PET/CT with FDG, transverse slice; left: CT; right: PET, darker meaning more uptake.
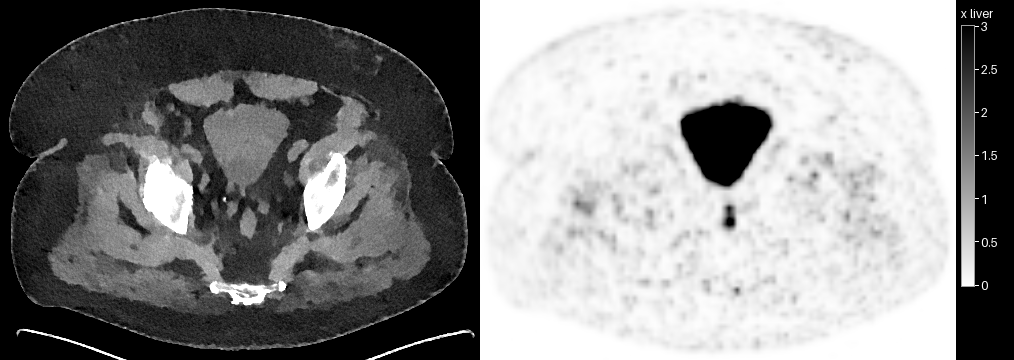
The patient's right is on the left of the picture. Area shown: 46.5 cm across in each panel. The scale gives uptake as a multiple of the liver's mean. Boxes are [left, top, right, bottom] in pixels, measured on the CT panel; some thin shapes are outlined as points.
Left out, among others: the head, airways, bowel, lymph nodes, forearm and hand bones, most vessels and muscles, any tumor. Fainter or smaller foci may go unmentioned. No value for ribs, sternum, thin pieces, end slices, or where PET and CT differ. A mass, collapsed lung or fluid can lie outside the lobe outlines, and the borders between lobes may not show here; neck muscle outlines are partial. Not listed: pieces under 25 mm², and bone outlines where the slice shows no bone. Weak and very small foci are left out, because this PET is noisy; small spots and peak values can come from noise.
Pelvis.
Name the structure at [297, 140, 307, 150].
Left external iliac or femoral artery.
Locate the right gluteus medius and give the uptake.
At [78, 178, 142, 257]; mean uptake 0.6 times the liver's.
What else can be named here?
Right external iliac or femoral artery: [180, 145, 191, 153]
Right external iliac or femoral vein: [189, 149, 202, 164]
Right gluteus maximus: [55, 238, 207, 311]; mean uptake 0.2 times the liver's
Urinary bladder: [210, 107, 286, 187]; peak above 3 times the liver's mean, the top of the scale
Left gluteus maximus: outline 416,234 424,243 424,261 415,271 387,287 319,307 291,308 285,304 285,295 306,275 384,262 401,254; mean uptake 0.2 times the liver's
Left gluteus minimus: [336, 158, 370, 220]; mean uptake 0.3 times the liver's
Right iliopsoas: [134, 137, 187, 177]; mean uptake 0.2 times the liver's
Left iliopsoas: [300, 128, 358, 177]; mean uptake 0.2 times the liver's
Sacrum: [210, 282, 285, 305]; mean uptake 0.4 times the liver's
Right gluteus minimus: [118, 174, 159, 227]; mean uptake 0.6 times the liver's
Right ilium and acetabulum: [143, 162, 192, 235]; mean uptake 0.4 times the liver's
Left gluteus medius: [326, 169, 415, 259]; mean uptake 0.4 times the liver's
Left external iliac vein: [288, 146, 299, 160]
Left ilium and acetabulum: [303, 154, 346, 230]; mean uptake 0.4 times the liver's
Further areas of uptake in the abdomen or pelvis: [245, 206, 254, 226]; peak above 3 times the liver's mean, the top of the scale.